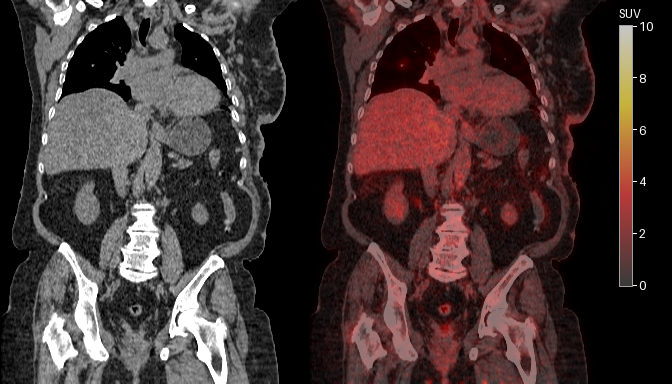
18F-FDG PET/CT, coronal reformat; left: CT; right: fused PET/CT.
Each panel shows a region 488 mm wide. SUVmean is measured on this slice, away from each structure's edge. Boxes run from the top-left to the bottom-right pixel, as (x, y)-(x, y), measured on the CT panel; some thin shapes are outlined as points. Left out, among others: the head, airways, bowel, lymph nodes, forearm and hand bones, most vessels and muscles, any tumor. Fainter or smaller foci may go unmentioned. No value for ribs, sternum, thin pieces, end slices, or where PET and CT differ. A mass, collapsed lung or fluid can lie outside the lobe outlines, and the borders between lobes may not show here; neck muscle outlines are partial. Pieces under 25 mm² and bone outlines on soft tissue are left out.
The plane lies in the middle of the trunk.
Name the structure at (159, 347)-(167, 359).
Left inferior pubic (ischiopubic) ramus and ischium.
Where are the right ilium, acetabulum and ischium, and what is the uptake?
Outline (62, 242) (69, 247) (81, 272) (97, 288) (94, 302) (95, 319) (97, 320) (99, 340) (108, 354) (105, 361) (99, 361) (91, 357) (92, 350) (86, 346) (84, 332) (77, 325) (75, 309) (79, 299) (79, 287) (70, 262) (58, 250); SUVmean 1.4.
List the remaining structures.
Left gluteus medius: (211, 270)-(233, 310); SUVmean 1.0
Right middle lobe: (91, 73)-(111, 81)
Right gluteus minimus: outline (71, 273) (76, 281) (78, 295) (76, 296) (75, 306) (71, 312) (67, 316) (61, 316) (70, 308)
Right humerus: (46, 0)-(69, 12); SUVmean 1.2
Left iliopsoas: (161, 227)-(205, 293); SUVmean 1.0
Left ilium and acetabulum: outline (211, 255) (217, 255) (222, 260) (222, 267) (218, 267) (205, 277) (195, 296) (195, 301) (198, 305) (197, 310) (184, 312) (181, 316) (175, 318) (175, 325) (177, 326) (178, 324) (183, 330) (183, 334) (170, 336) (171, 313) (178, 294) (201, 271); SUVmean 1.5
Right femur: (42, 313)-(76, 368); SUVmean 1.2
Right clavicle: (85, 0)-(101, 6)
Right scapula: (54, 4)-(72, 25) and (76, 0)-(84, 12); SUVmean 1.2
Right ribs: (105, 15)-(114, 21) and (88, 24)-(95, 31) and (77, 37)-(83, 44) and (68, 51)-(73, 57) and (62, 62)-(67, 70) and (59, 75)-(64, 83) and (56, 88)-(61, 100) and (49, 109)-(53, 117) and (42, 133)-(46, 143) and (38, 163)-(42, 171)
Portal and splenic vein: (171, 163)-(175, 166)
Right gluteus medius: (38, 253)-(67, 323); SUVmean 0.9
Stomach: (159, 118)-(210, 154); SUVmean 1.1, well below the liver
Right kidney: (73, 182)-(98, 224); SUVmean 2.4, similar to the liver
Right psoas: (99, 215)-(126, 265); SUVmean 1.0
Vertebrae (parts of five levels): (143, 0)-(156, 5) and (134, 204)-(151, 207) and (133, 212)-(154, 229) and (127, 230)-(156, 252) and (121, 249)-(154, 271); SUVmean 2.0
Myocardium: outline (181, 75) (201, 75) (213, 82) (219, 94) (216, 106) (200, 115) (188, 115) (187, 117) (168, 113) (166, 109) (195, 111) (208, 105) (213, 98) (210, 88) (203, 81) (176, 81); SUVmean 1.5, below the liver
Left femur: (178, 309)-(226, 383); SUVmean 1.2
Left gluteus minimus: (199, 277)-(212, 314); SUVmean 0.9
Left kidney: (192, 204)-(207, 224); SUVmean 2.2, below the liver
Inferior vena cava: (110, 148)-(133, 198) and (132, 103)-(151, 130); SUVmean 2.4, similar to the liver
Left iliac vein: (157, 283)-(163, 291)
Right upper lobe: (66, 17)-(128, 74); SUVmean 0.7, well below the liver
Aorta: (145, 148)-(160, 184) and (148, 32)-(167, 48); SUVmean 2.1, below the liver
Pulmonary artery: (118, 51)-(172, 78); SUVmean 1.9, below the liver
Left upper lobe: outline (178, 24) (188, 32) (197, 34) (209, 45) (220, 69) (220, 76) (226, 88) (226, 96) (223, 90) (209, 78) (199, 74) (189, 66) (183, 65) (183, 49) (174, 35) (174, 28) and (221, 107)-(227, 110); SUVmean 0.7, well below the liver
Sacrum: (120, 268)-(152, 282); SUVmean 2.2
Left clavicle: (185, 4)-(194, 12)
Liver: (44, 88)-(147, 175); SUVmean 2.8
Right iliopsoas: (77, 257)-(101, 282); SUVmean 1.0
Left ribs: (183, 24)-(192, 31) and (201, 34)-(207, 40) and (213, 49)-(219, 55) and (220, 64)-(225, 74) and (225, 81)-(230, 89) and (232, 96)-(238, 106) and (232, 111)-(238, 121) and (239, 131)-(244, 141) and (240, 157)-(245, 168)
Pancreas: (173, 154)-(191, 168); SUVmean 1.7, below the liver
Left atrium: (132, 71)-(173, 104); SUVmean 2.0, below the liver
Right lower lobe: (61, 73)-(130, 100); SUVmean 0.8, well below the liver
Left ventricle: (166, 81)-(212, 110); SUVmean 2.2, below the liver